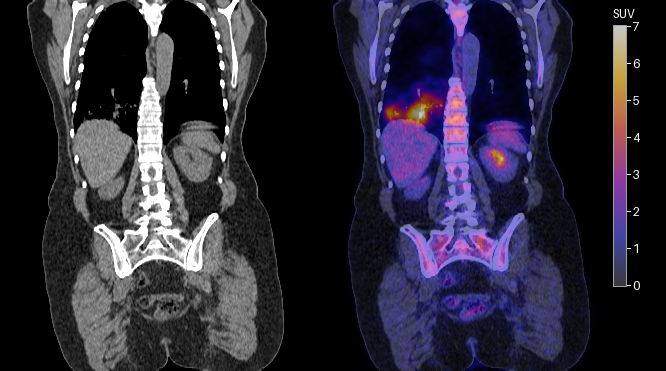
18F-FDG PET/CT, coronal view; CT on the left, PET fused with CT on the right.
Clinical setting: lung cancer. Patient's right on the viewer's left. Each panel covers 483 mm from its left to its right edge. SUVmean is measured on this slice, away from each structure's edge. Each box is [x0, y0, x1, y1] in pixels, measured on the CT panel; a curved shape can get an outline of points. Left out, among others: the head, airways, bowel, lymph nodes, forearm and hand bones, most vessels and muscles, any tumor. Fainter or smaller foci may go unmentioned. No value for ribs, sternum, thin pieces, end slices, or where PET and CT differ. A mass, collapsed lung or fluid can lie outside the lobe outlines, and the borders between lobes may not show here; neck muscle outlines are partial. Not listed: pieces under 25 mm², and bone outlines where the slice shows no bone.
The plane lies in the back part of the trunk.
On this slice:
- Left kidney: [172, 144, 211, 181]; SUVmean 2.1
- Right kidney: [98, 176, 122, 198]; SUVmean 1.7
- Liver: [75, 120, 130, 186]; SUVmean 2.1
- Left lower lobe: [163, 45, 225, 141]; SUVmean 0.4
- Right lower lobe: [76, 34, 141, 106] and [123, 118, 136, 140] and [134, 73, 141, 96] and [74, 122, 78, 128]; SUVmean 0.4
- Left upper lobe: [160, 0, 216, 51]; SUVmean 0.3
- Right upper lobe: [90, 2, 146, 44]; SUVmean 0.4
- Spleen: [182, 122, 218, 153]; SUVmean 2.3
- Aorta: [156, 34, 173, 95]; SUVmean 1.3
- Left gluteus maximus: [212, 251, 255, 349]; SUVmean 0.6
- Right gluteus maximus: [73, 262, 124, 370]; SUVmean 0.7
- Left gluteus medius: [203, 221, 223, 271]; SUVmean 0.7
- Right gluteus medius: [92, 232, 113, 274]; SUVmean 0.8
- Left psoas: outline 164,154 181,187 186,212 185,218 179,216 179,212 175,207 171,185 165,170; SUVmean 0.9
- Left iliacus: [193, 227, 198, 233]
- Right psoas: [123, 159, 137, 214]; SUVmean 0.8
- Left ilium: outline 210,214 216,214 217,216 211,226 204,232 201,242 201,265 196,271 187,269 186,262 191,244; SUVmean 2.2
- Right ilium: outline 97,225 104,225 118,238 118,246 124,253 127,262 127,274 124,276 119,276 116,273 111,245 95,229; SUVmean 2.5
- Sacrum: [119, 229, 190, 273]; SUVmean 2.6
- Left scapula: outline 232,0 238,0 229,15 231,38 236,56 236,80 234,85 231,83 232,47 229,22 225,15 218,10 225,9; SUVmean 1.0
- Right scapula: outline 73,0 85,2 85,6 80,8 74,17 67,64 69,81 65,81 64,47 72,29; SUVmean 0.9
- Vertebrae (parts of 14 levels): [138, 0, 147, 6] and [144, 6, 160, 21] and [147, 21, 159, 33] and [151, 34, 156, 35] and [142, 77, 153, 80] and [142, 82, 157, 95] and [140, 96, 160, 110] and [137, 112, 162, 125] and [137, 127, 162, 141] and [138, 144, 160, 160] and [140, 163, 148, 179] and [153, 163, 162, 179] and [148, 182, 163, 198] and [142, 185, 147, 194] and [157, 199, 168, 214] and [141, 200, 150, 209] and [134, 215, 147, 224] and [161, 217, 171, 224]; SUVmean 3.2
- Right ribs: [95, 6, 102, 12] and [139, 9, 141, 12] and [87, 19, 92, 27] and [83, 34, 87, 42] and [79, 49, 83, 55] and [79, 64, 82, 72] and [76, 81, 80, 89] and [72, 101, 75, 111] and [70, 127, 73, 136] and [75, 156, 77, 160] and [83, 180, 85, 186]
- Left ribs: [161, 4, 164, 8] and [197, 4, 204, 10] and [210, 19, 214, 25] and [214, 32, 218, 38] and [217, 45, 221, 51] and [219, 62, 223, 70] and [219, 81, 223, 87] and [223, 99, 225, 110] and [226, 126, 227, 134] and [221, 152, 225, 160] and [218, 176, 221, 181]
Increased uptake in or close to the left kidney lies at [185, 150, 198, 164]; peak SUV 6.3 in this picture.
A focus of increased uptake lies in the right lung field, in or next to the right lower lobe, at [78, 105, 95, 119]; peak SUV 5.6 in this picture.
There is increased uptake at [99, 92, 137, 123] (peak above SUV 7, the top of the scale).